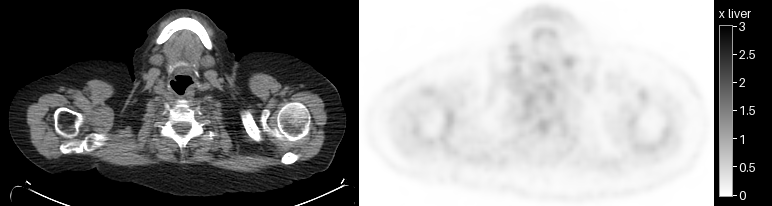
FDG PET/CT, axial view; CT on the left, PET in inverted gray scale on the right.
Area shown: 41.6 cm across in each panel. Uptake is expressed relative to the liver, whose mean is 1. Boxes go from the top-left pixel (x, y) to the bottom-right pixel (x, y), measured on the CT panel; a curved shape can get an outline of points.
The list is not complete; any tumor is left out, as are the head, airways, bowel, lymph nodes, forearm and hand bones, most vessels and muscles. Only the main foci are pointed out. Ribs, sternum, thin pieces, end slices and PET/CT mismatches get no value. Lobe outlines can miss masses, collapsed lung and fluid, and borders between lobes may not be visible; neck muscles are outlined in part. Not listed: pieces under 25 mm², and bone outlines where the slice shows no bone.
Level of the lower cervical spine.
The left deep back muscles (part) are at (189, 137) to (210, 158), mean uptake 0.3 times the liver's. Right deep back muscles (part), (154, 136) to (175, 157), mean uptake 0.3 times the liver's. Left clavicle: (244, 115) to (264, 140). Right clavicle: (84, 135) to (103, 150). Left humerus (277, 102) to (309, 140): mean uptake 0.1 times the liver's. Right humerus (54, 107) to (82, 139): mean uptake 0.3 times the liver's. Left scapula at (262, 112) to (284, 139) and (282, 152) to (297, 163). Right scapula: (61, 135) to (83, 152). The vertebrae (parts of three levels) are at (166, 102) to (193, 116) and outline (190, 115) (196, 122) (209, 122) (203, 124) (199, 133) (186, 142) (184, 151) (172, 137) (161, 133) (161, 127) (155, 126) (158, 122) (168, 122) (172, 116) and (204, 132) to (213, 139).